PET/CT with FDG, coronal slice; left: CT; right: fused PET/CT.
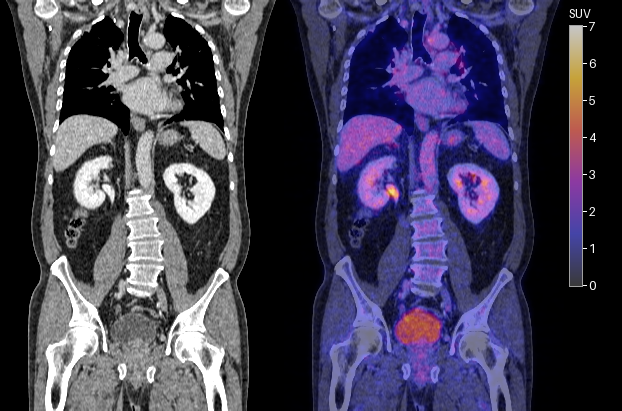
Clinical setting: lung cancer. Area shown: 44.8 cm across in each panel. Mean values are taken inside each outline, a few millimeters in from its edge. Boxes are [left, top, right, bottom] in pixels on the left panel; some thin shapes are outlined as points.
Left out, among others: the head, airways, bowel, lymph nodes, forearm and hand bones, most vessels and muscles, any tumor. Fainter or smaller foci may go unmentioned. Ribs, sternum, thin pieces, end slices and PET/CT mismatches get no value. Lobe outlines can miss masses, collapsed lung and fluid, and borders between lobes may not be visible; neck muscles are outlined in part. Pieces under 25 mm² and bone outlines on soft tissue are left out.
The plane lies in the middle of the trunk.
On this slice:
- Right adrenal gland: [108, 141, 114, 145]
- Urinary bladder: [111, 319, 154, 342]; peak SUV 4.8 in this picture
- Left kidney: [163, 163, 214, 222]; SUVmean 2.5
- Right kidney: [73, 154, 112, 207]; SUVmean 2.6
- Liver: [53, 114, 116, 170]; SUVmean 2.6
- Left lower lobe: [164, 107, 222, 130]; SUVmean 0.8
- Right lower lobe: [59, 94, 128, 134]; SUVmean 0.8
- Right middle lobe: [63, 77, 109, 100]; SUVmean 0.9
- Left upper lobe: [163, 15, 220, 113]; SUVmean 0.9
- Right upper lobe: [65, 17, 122, 80]; SUVmean 0.8
- Spleen: [180, 122, 225, 159]; SUVmean 2.0
- Stomach: [159, 129, 178, 144]; SUVmean 2.3
- Right thyroid lobe: [127, 4, 130, 10]
- Myocardium: [168, 101, 178, 110]
- Left atrium: [123, 79, 165, 113]; SUVmean 1.9
- Aorta: [136, 131, 153, 187] and [144, 34, 165, 48]; SUVmean 2.3
- Left iliac vein: [156, 287, 167, 311]; SUVmean 1.5
- Right iliac vein: [119, 280, 122, 288]
- Pulmonary artery: [108, 66, 137, 83] and [152, 53, 171, 67]; SUVmean 1.9
- Left gluteus medius: [218, 283, 235, 339]; SUVmean 0.8
- Right gluteus medius: [37, 278, 58, 344]; SUVmean 0.8
- Left gluteus minimus: [205, 295, 219, 341]; SUVmean 0.8
- Right gluteus minimus: [52, 285, 71, 339]; SUVmean 0.9
- Left iliopsoas: outline 156,201 165,219 170,223 184,257 184,288 186,292 193,293 196,291 212,274 212,281 206,292 182,311 176,309 164,275 164,265 166,264 163,249 164,233 158,226 159,212 154,207; SUVmean 0.8
- Right iliopsoas: outline 116,218 122,221 124,227 124,254 121,267 98,303 91,303 75,286 73,278 89,285 95,282 95,263 109,237; SUVmean 0.8
- Left ilium and acetabulum: outline 219,266 228,275 214,289 206,304 201,319 203,331 200,332 200,335 186,333 178,341 171,343 170,352 166,354 169,332 179,313 187,310 207,292; SUVmean 1.3
- Left inferior pubic (ischiopubic) ramus: [147, 366, 154, 382]
- Right ilium and acetabulum: outline 61,255 64,255 66,259 67,273 74,286 96,310 104,330 106,352 103,350 101,342 98,339 96,341 89,331 86,329 72,329 70,326 73,312 72,300 64,283 55,273 52,273 51,269 54,261; SUVmean 1.2
- Right inferior pubic (ischiopubic) ramus: [117, 364, 125, 378]
- Sacrum: [127, 287, 151, 296]
- Left clavicle: [177, 0, 186, 3]
- Right clavicle: [92, 0, 101, 5]
- Left femur: [175, 332, 226, 410]; SUVmean 0.7
- Right femur: [45, 327, 97, 410]; SUVmean 0.7
- Left humerus: [224, 0, 248, 14]; SUVmean 0.4
- Right humerus: [35, 0, 56, 18]; SUVmean 0.5
- Vertebrae (parts of five levels): [129, 190, 140, 192] and [126, 195, 152, 217] and [127, 218, 159, 239] and [128, 240, 163, 260] and [127, 265, 161, 286]; SUVmean 1.9
- Right ribs: [92, 17, 102, 23] and [73, 30, 80, 38] and [64, 47, 69, 53] and [60, 60, 65, 67] and [59, 73, 64, 80] and [57, 86, 62, 95] and [56, 99, 61, 110] and [53, 120, 57, 130] and [50, 145, 53, 155] and [48, 175, 51, 183]
- Left ribs: [171, 13, 182, 18] and [196, 26, 203, 33] and [208, 41, 214, 50] and [213, 56, 217, 63] and [215, 71, 219, 80] and [218, 86, 222, 97] and [220, 105, 225, 115] and [224, 128, 228, 138] and [229, 152, 231, 160] and [230, 182, 233, 189]
Increased uptake in or close to the urinary bladder lies at [120, 315, 151, 339], [122, 328, 126, 333] and [149, 323, 154, 327]; brightest of these: peak SUV 5.0 in this picture. On PET there is increased uptake at [173, 180, 176, 185] and [198, 182, 201, 185], in or next to the left kidney (brightest of these: peak SUV 4.6 in this picture). Increased uptake in or close to the right kidney lies at [103, 188, 113, 196]; peak SUV 6.0 in this picture.